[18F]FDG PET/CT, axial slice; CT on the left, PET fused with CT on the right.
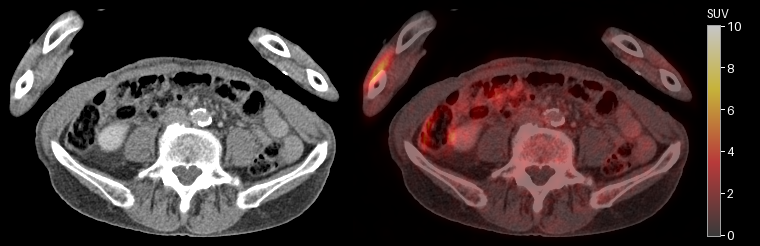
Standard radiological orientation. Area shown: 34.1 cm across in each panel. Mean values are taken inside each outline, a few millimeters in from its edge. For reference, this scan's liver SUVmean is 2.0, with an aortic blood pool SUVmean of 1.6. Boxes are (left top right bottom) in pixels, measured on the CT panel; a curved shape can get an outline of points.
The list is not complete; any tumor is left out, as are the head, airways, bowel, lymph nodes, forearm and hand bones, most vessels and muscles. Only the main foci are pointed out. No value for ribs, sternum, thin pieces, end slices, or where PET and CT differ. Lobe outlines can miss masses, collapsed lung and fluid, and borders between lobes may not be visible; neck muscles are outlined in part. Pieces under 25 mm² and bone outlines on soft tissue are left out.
Level of the iliac crests.
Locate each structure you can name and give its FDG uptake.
[{"structure": "right kidney", "location": "(98 123 126 150)", "uptake": "mean SUV 2.5, above the liver"}, {"structure": "left common iliac artery", "location": "(200 114 211 125)"}, {"structure": "right common iliac artery", "location": "(190 109 200 122)"}, {"structure": "left paraspinal muscles", "location": "(192 194 235 232)", "uptake": "mean SUV 0.9"}, {"structure": "right paraspinal muscles", "location": "(135 185 179 228)", "uptake": "mean SUV 0.9"}, {"structure": "left gluteus medius", "location": "(273 176 308 196)"}, {"structure": "right gluteus medius", "location": "(76 176 102 195)"}, {"structure": "left psoas muscle", "location": "(227 129 257 164)", "uptake": "mean SUV 0.9"}, {"structure": "right psoas muscle", "location": "(123 123 155 161)", "uptake": "mean SUV 1.0"}, {"structure": "left iliac bone", "location": "outline 323,140 326,140 326,155 314,170 270,191 254,207 238,207 236,199 240,192 279,179 299,168", "uptake": "mean SUV 1.4"}, {"structure": "right iliac bone", "location": "outline 50,140 62,146 87,171 125,186 134,199 132,204 129,207 116,205 97,185 59,161", "uptake": "mean SUV 1.2"}, {"structure": "vertebra", "location": "(140 123 237 210)", "uptake": "mean SUV 2.0"}]
Increased uptake in or close to the right kidney lies at (96 131 101 141); SUV up to 4.5 here.
A focus of increased uptake lies in or next to an elbow, forearm or hand, at (16 57 35 85); SUV up to 5.9 here.
There is also increased uptake at (70 133 73 143) and (74 121 77 128) (brightest of these: SUV up to 4.7 here), outside the named organs.